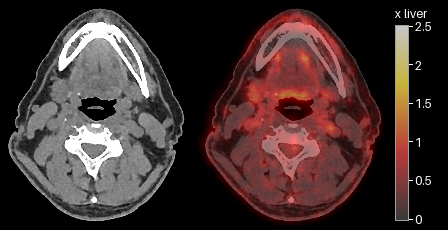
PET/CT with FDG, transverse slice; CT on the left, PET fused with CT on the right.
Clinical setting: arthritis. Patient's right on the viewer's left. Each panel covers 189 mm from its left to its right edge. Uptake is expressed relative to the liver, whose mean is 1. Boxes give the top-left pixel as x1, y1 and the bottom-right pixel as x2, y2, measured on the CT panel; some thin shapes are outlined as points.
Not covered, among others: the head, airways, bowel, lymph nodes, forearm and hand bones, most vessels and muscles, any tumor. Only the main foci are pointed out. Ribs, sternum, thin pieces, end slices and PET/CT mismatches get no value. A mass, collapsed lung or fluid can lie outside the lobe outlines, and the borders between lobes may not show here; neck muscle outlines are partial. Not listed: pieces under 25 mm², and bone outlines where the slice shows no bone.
Level of the middle cervical spine.
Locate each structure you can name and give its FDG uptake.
Anatomy and uptake:
- Cervical vertebra: x1=63 y1=126 x2=123 y2=182; mean uptake 0.6 times the liver's